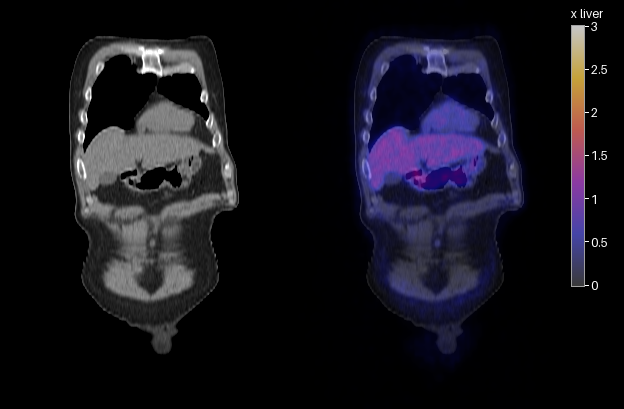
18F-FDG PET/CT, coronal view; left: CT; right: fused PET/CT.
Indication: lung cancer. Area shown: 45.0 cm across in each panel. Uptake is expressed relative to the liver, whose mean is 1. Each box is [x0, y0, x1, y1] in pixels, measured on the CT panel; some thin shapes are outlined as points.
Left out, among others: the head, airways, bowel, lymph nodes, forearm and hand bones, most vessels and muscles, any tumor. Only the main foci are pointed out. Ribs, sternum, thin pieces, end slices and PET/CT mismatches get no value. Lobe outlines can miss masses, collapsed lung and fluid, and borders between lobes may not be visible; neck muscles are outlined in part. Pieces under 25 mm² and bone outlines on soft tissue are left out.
The plane lies in the front part of the trunk.
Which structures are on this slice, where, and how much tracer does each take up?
Structures:
Gallbladder: [100, 172, 115, 183]; mean uptake 0.4 times the liver's
Liver: [84, 128, 200, 189]; here 0.9 times the whole liver's mean
Right lower lobe: [84, 140, 89, 149]
Right middle lobe: [85, 94, 147, 139]; mean uptake 0.2 times the liver's
Left upper lobe: [158, 75, 207, 118]; mean uptake 0.2 times the liver's
Right upper lobe: [93, 56, 156, 99]; mean uptake 0.2 times the liver's
Stomach: [124, 156, 200, 193]; mean uptake 0.8 times the liver's
Right ventricle: [140, 100, 191, 133]; mean uptake 0.6 times the liver's
Sternum: [140, 47, 161, 77]
Right ribs: [97, 66, 99, 74] and [86, 91, 90, 99] and [81, 112, 87, 121] and [78, 134, 84, 143] and [78, 159, 84, 171]